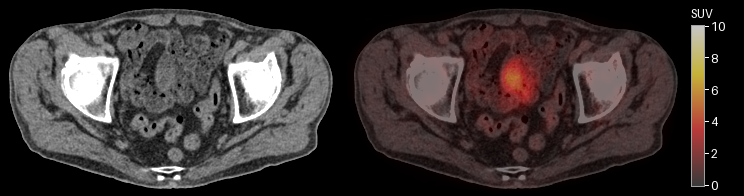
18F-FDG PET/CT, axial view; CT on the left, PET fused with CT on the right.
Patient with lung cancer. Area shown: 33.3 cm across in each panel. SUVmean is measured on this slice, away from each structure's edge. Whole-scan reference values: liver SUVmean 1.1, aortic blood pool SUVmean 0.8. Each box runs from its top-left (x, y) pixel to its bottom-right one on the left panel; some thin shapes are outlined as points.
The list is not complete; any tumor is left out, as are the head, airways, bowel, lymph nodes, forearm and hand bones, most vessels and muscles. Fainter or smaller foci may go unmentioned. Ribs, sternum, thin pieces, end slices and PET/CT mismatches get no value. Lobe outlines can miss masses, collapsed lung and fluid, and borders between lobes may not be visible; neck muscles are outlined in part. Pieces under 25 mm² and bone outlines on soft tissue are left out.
The slice passes through the pelvis.
Bladder, (156, 58) to (188, 89), SUV up to 5.2 here. Left external iliac or femoral artery at (234, 39) to (247, 50). Right external iliac or femoral artery: (93, 34) to (102, 42). Left external iliac or femoral vein at (223, 48) to (236, 61). Right external iliac or femoral vein at (103, 43) to (113, 52). Left gluteus maximus outline (305, 119) (310, 119) (310, 122) (309, 135) (303, 146) (256, 156) (216, 172) (203, 170) (220, 154) (259, 134): mean SUV 0.5. The right gluteus maximus is at outline (28, 114) (72, 126) (135, 163) (144, 175) (131, 175) (95, 159) (42, 146) (31, 135) (26, 121), mean SUV 0.5. Left gluteus medius (277, 59) to (324, 122): mean SUV 0.6. The right gluteus medius is at (14, 54) to (50, 118), mean SUV 0.5. The left gluteus minimus is at outline (294, 54) (303, 59) (303, 81) (283, 109) (265, 118) (290, 76), mean SUV 0.6. Right gluteus minimus outline (43, 54) (49, 59) (53, 81) (72, 103) (75, 112) (56, 104) (43, 87) (39, 72): mean SUV 0.6. Left iliopsoas muscle, (240, 36) to (287, 61), mean SUV 0.6. Right iliopsoas muscle (56, 31) to (101, 56): mean SUV 0.7. Left iliac bone and acetabulum, (228, 53) to (281, 122), mean SUV 0.6. Right iliac bone and acetabulum, (62, 54) to (118, 122), mean SUV 0.5. Coccyx or lowest sacrum: (151, 167) to (182, 178). Right femur at (72, 72) to (95, 95).